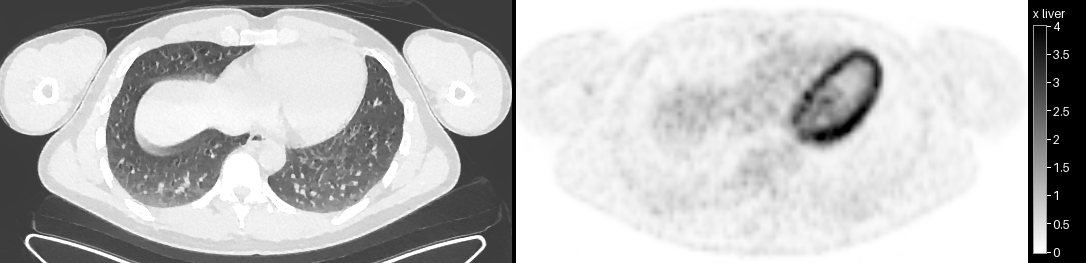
PET/CT with FDG, axial slice (lung window); CT on the left, PET in inverted gray scale on the right.
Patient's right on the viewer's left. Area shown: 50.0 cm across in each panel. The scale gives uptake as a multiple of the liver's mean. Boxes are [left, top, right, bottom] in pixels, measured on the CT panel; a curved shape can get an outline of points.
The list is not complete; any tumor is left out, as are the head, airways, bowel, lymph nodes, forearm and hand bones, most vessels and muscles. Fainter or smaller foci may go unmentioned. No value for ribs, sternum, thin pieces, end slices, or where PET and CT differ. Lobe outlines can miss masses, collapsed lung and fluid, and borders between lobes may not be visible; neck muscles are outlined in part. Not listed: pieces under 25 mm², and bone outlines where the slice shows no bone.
Lower chest and upper abdomen.
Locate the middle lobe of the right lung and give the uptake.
At [123, 40, 252, 83]; about 0.2 x liver.
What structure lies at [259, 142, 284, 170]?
Aorta, about 0.8 x liver.
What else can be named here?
Right ventricle: [246, 46, 331, 107]; about 0.9 x liver
Right atrium: [243, 91, 268, 116]
Heart muscle: outline 338,51 353,52 364,63 364,88 359,102 350,117 333,133 317,140 301,139 281,119 284,98 317,61; about 3.1 x liver
Sternum: [241, 30, 276, 44]
Right paraspinal muscles: [180, 206, 237, 236]; about 0.3 x liver
Liver: [135, 79, 232, 147]; mean uptake on this slice 0.9 times the whole liver's mean
Lower lobe of the right lung: [106, 82, 248, 207]; about 0.3 x liver
IVC: [215, 103, 249, 133]; about 0.8 x liver
Left humerus: [448, 80, 473, 104]; about 0.1 x liver
Left ribs: [372, 51, 394, 74] and [405, 101, 411, 120] and [400, 135, 410, 156] and [383, 163, 396, 187] and outline 264,182 281,201 291,206 295,212 287,212 278,208 263,192 262,184 and [331, 200, 367, 224]
Left ventricle: [294, 57, 357, 127]; about 1.4 x liver
Left paraspinal muscles: [246, 208, 313, 237]; about 0.3 x liver
Right humerus: [32, 76, 57, 102]; about 0.2 x liver
Vertebrae (parts of two levels): [216, 154, 272, 212] and [235, 208, 248, 227]; about 0.8 x liver
Lower lobe of the left lung: [269, 116, 403, 212]; about 0.3 x liver
Upper lobe of the left lung: [353, 54, 404, 122]; about 0.2 x liver
Right ribs: [117, 49, 137, 77] and [100, 95, 111, 114] and [97, 128, 105, 150] and [101, 158, 113, 188] and [192, 182, 221, 207] and [126, 200, 156, 220]